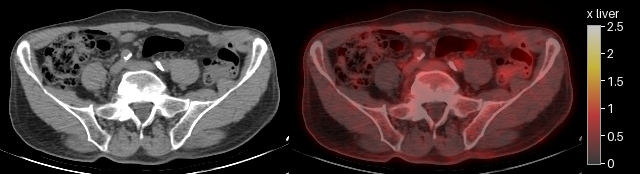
[18F]FDG PET/CT, axial view; CT on the left, PET fused with CT on the right.
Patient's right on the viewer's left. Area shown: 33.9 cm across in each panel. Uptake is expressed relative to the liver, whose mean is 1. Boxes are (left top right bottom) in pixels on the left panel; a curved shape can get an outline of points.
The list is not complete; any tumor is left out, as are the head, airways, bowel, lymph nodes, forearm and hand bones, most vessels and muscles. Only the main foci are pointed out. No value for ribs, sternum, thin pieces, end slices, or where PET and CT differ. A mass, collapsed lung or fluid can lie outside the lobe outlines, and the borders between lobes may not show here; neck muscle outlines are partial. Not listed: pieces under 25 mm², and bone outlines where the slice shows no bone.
Pelvis.
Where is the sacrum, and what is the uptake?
At (95 91 188 128); about 0.5 x liver.
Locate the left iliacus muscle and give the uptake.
Outline 248,60 247,68 237,82 222,93 204,99 193,96 198,90 214,89 222,79 237,79; about 0.4 x liver.
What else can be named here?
Left iliac bone: outline 258,38 264,42 266,49 254,72 207,110 196,121 183,142 173,148 170,132 186,113 191,102 213,101 234,87 251,65 253,43; about 0.5 x liver
Left psoas muscle: (168 60 197 84); about 0.3 x liver
Right common iliac artery: (121 49 130 60)
Right common iliac vein: (110 61 123 75)
Right iliacus muscle: (48 87 84 104)
Left gluteus maximus: (190 132 222 147); about 0.2 x liver
Left iliac artery: (154 60 167 70)
Right psoas muscle: (82 64 105 90); about 0.2 x liver
Right gluteus medius: outline 19,69 52,103 83,127 83,136 56,129 34,111 20,80; about 0.3 x liver
Left iliac vein: (125 60 153 70)
Right paraspinal muscles: (111 123 136 153); about 0.3 x liver
Left gluteus medius: outline 265,62 268,65 268,75 256,101 236,120 216,128 199,130 198,124 242,88; about 0.3 x liver
Left paraspinal muscles: (146 122 168 153); about 0.3 x liver
Right iliac bone: outline 24,41 28,43 31,68 43,86 72,107 92,108 97,124 109,136 106,150 88,140 86,129 79,119 46,94 27,73 17,53 19,45; about 0.4 x liver
Vertebra: (118 71 164 94); about 0.6 x liver
Right gluteus maximus: (64 139 89 151)